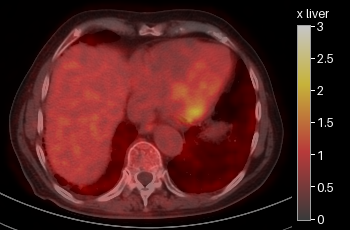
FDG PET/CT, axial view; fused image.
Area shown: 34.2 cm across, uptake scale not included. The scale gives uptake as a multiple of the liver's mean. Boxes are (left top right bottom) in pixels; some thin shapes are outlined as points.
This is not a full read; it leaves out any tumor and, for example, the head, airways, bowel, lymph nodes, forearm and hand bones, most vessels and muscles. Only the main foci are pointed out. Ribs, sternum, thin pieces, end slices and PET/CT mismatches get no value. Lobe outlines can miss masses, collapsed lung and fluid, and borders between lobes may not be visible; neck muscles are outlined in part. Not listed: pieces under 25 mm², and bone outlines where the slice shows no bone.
Lower chest and upper abdomen.
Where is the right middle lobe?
At (85 31 116 42).
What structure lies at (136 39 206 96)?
Right ventricle, mean uptake 0.7 times the liver's.
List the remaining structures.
Sternum: (139 25 161 35)
Right atrium: (130 78 156 113); mean uptake 0.8 times the liver's
Liver: (45 45 128 184); mean uptake on this slice 1.0 times the whole liver's mean
Myocardium: outline 207,45 218,45 228,50 232,62 229,76 204,116 194,121 180,121 175,116 192,113 212,92 226,67 225,54 220,50 210,50 197,58 168,98 166,106 161,101 161,92 182,62; mean uptake 1.0 times the liver's
Aorta: (154 126 182 156); mean uptake 0.8 times the liver's
Spleen: (209 125 226 136)
Left lower lobe: (168 105 254 193); mean uptake 0.6 times the liver's
Inferior vena cava: (127 101 150 121)
Left ribs: (223 38 233 47) and (250 70 257 89) and (256 103 260 120) and (251 133 257 151) and (213 171 244 198) and (162 171 183 195)
Vertebrae (parts of two levels): (123 142 163 194) and (140 189 153 204); mean uptake 0.9 times the liver's
Left upper lobe: (218 60 254 111); mean uptake 0.5 times the liver's
Right deep back muscles: (106 193 140 210); mean uptake 0.5 times the liver's
Left deep back muscles: (150 194 192 209); mean uptake 0.5 times the liver's
Right lower lobe: outline 122,123 134,128 136,134 127,145 116,181 100,194 77,193 74,187 93,185 108,170 113,153 113,139 and (59 178 64 184)
Left ventricle: (167 51 226 115); mean uptake 1.1 times the liver's
Right ribs: (54 30 77 57) and (43 77 47 96) and (38 111 41 132) and (36 146 45 169) and outline 123,173 126,175 126,182 123,189 109,199 99,200 98,198 107,194 118,185 and (54 185 80 203)